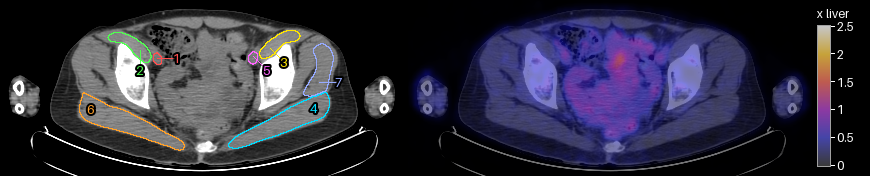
FDG PET/CT, axial slice; CT on the left, PET fused with CT on the right.
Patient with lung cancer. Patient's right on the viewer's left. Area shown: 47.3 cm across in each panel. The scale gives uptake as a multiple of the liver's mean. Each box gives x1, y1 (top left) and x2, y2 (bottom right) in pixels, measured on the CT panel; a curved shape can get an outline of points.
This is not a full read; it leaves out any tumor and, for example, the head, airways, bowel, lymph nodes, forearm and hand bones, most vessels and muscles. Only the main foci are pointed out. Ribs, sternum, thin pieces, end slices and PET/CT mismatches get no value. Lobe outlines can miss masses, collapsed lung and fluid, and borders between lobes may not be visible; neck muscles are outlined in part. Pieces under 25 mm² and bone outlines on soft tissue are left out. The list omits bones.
The slice passes through the pelvis.
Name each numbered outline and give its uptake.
1: right external iliac or femoral vein
2: right iliopsoas, mean uptake 0.3 times the liver's
3: left iliopsoas, mean uptake 0.3 times the liver's
4: left gluteus maximus, mean uptake 0.2 times the liver's
5: left external iliac or femoral vein
6: right gluteus maximus, mean uptake 0.2 times the liver's
7: left gluteus medius, mean uptake 0.2 times the liver's
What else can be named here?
Left external iliac or femoral artery: x1=254 y1=45 x2=260 y2=52
Right external iliac or femoral artery: x1=149 y1=45 x2=156 y2=53
Right gluteus medius: x1=73 y1=47 x2=104 y2=96; mean uptake 0.3 times the liver's
Left gluteus minimus: x1=291 y1=44 x2=311 y2=94; mean uptake 0.2 times the liver's
Right gluteus minimus: x1=95 y1=46 x2=121 y2=95; mean uptake 0.3 times the liver's